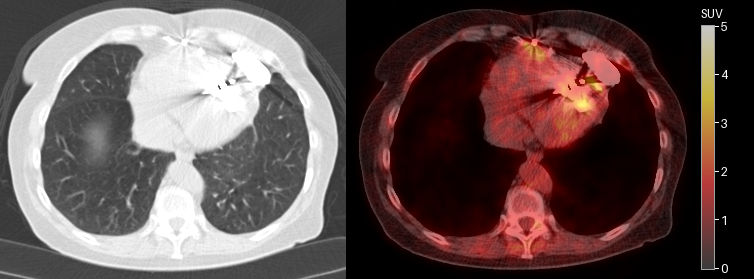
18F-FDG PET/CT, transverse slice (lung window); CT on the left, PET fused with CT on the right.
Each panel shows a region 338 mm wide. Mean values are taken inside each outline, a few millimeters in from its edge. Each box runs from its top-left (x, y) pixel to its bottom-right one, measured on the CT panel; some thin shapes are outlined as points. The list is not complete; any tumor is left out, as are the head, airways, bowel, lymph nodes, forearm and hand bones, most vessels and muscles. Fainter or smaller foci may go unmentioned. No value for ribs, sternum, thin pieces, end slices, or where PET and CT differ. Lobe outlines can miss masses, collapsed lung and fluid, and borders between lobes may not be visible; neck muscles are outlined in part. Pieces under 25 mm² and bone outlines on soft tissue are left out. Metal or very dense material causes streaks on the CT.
Thoracic level.
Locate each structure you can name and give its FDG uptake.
Structures:
Left lower lobe: (193, 82) to (309, 234); SUVmean about 0.3
Right lower lobe: (41, 98) to (174, 235); SUVmean about 0.3
Right middle lobe: (49, 42) to (143, 115); SUVmean about 0.3
Left upper lobe: (272, 73) to (285, 83)
Myocardium: (184, 87) to (251, 145); SUVmean about 1.6
Right atrium: (133, 92) to (172, 134); SUVmean about 1.3
Left ventricle: (209, 99) to (239, 128)
Right ventricle: (141, 55) to (232, 118); SUVmean about 1.5
Aorta: (169, 161) to (203, 192); SUVmean about 1.6
Inferior vena cava: (133, 121) to (169, 148); SUVmean about 0.9
Left deep back muscles: (183, 235) to (237, 255); SUVmean about 1.3
Right deep back muscles: (120, 238) to (171, 255); SUVmean about 1.4
Vertebrae (parts of two levels): outline (190, 203) (192, 206) (192, 215) (194, 216) (192, 218) (192, 223) (195, 228) (181, 231) (181, 227) (186, 223) (186, 218) (180, 214) (173, 214) (166, 218) (166, 223) (171, 227) (171, 231) (158, 231) (156, 229) (161, 225) (161, 215) (160, 210) (158, 209) (160, 209) (164, 215) (171, 215) (172, 213) (186, 213) (189, 211) and outline (156, 230) (175, 236) (192, 230) (197, 230) (195, 232) (197, 234) (189, 234) (184, 237) (179, 246) (182, 257) (173, 257) (175, 246) (172, 241) (165, 235) (158, 234)
Right ribs: (58, 59) to (75, 80) and (39, 107) to (48, 125) and (33, 150) to (38, 168) and (38, 187) to (51, 209) and (147, 215) to (157, 230) and (75, 232) to (99, 243)
Left ribs: (298, 92) to (308, 108) and (310, 132) to (316, 148) and (303, 169) to (311, 192) and (197, 216) to (204, 226) and (250, 226) to (277, 240)